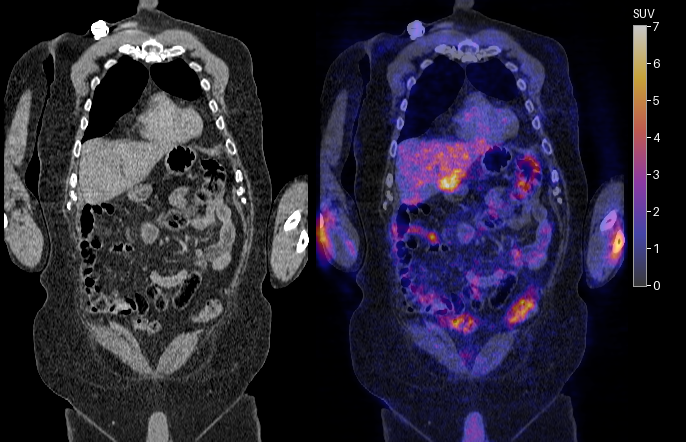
PET/CT with FDG, coronal slice; CT on the left, PET fused with CT on the right.
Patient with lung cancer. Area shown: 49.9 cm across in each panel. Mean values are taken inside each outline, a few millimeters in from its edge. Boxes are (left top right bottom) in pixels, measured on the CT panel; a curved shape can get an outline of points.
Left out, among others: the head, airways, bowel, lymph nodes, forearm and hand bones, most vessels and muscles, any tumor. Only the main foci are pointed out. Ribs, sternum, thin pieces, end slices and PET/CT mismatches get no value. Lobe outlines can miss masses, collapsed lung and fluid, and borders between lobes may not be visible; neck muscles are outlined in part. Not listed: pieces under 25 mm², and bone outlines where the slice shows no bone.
The plane lies in the front part of the trunk.
Outlined structures:
- Liver: (79 139 173 203); mean SUV 2.5 outside the foci
- Middle lobe of the right lung: (82 96 135 141); mean SUV 0.4, well below the liver
- Upper lobe of the left lung: (150 60 199 100); mean SUV 0.5, well below the liver
- Upper lobe of the right lung: (94 56 146 96); mean SUV 0.4, well below the liver
- Stomach with its contents: (164 146 196 175) and (127 184 151 201); mean SUV 1.3; in or next to it: peak above the display maximum of SUV 7
- Heart muscle: (177 109 203 138); mean SUV 1.2, below the liver
- Left ventricle: (186 116 198 132)
- Right ventricle: (139 94 189 143); mean SUV 1.5, below the liver
- Sternum: (137 39 165 61)
- Right ribs: (119 45 124 51) and (104 60 114 68) and (91 77 98 89) and (84 99 90 109) and (80 118 86 128) and (74 140 79 156) and (70 174 76 184)
- Left ribs: (190 64 201 70) and (200 81 209 89) and (209 101 217 111) and (216 116 222 128) and (226 140 234 153) and (236 170 241 179)
There is a focus of increased uptake in the liver (SUV up to 6.9 here), at (123 169 145 183). Focal uptake in or next to an elbow, forearm or hand, at (296 234 306 257): SUV up to 5.8 here. Focal uptake in or next to an elbow, forearm or hand, at (0 225 11 246): SUV up to 5.4 here. There is a focus of increased uptake at the edge of the liver (SUV up to 4.7 here), at (144 172 148 175). A focus of increased uptake lies in the lower chest or upper abdomen, left of the midline, at (219 169 221 171); SUV up to 4.3 here. Focal uptake in the lower chest or upper abdomen, left of the midline, at (216 161 219 164): SUV up to 4.2 here.
There is also increased uptake at (194 300 216 321), (136 317 146 327), (202 182 212 190), (112 234 118 241) and (152 318 155 325) (brightest of these: SUV up to 6.2 here), outside the named organs.